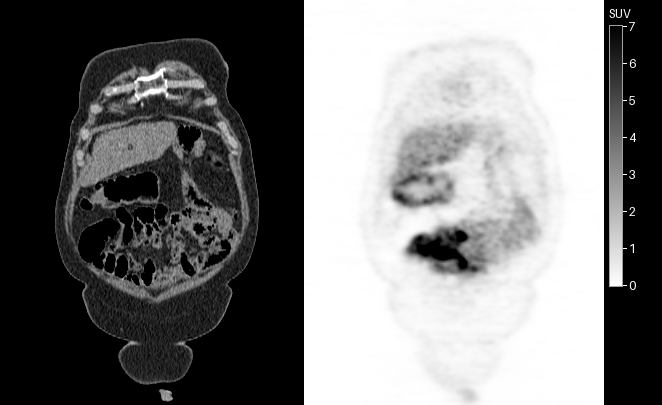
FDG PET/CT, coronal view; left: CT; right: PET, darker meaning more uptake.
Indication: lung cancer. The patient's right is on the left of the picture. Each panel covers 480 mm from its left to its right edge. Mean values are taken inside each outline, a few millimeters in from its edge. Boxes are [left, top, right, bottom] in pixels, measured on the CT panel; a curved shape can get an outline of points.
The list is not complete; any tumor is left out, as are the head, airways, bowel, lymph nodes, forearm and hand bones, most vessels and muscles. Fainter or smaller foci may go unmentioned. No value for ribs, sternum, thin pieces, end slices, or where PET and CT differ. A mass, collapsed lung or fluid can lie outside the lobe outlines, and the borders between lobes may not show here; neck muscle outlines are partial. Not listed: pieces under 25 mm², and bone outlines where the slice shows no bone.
The plane lies in the front part of the trunk.
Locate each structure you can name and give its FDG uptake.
The liver is at [81, 122, 176, 185], SUVmean 2.6. Stomach [177, 126, 201, 145]: SUVmean 1.4. Sternum at [134, 69, 166, 98].
There is increased uptake outside the named organs at [104, 227, 179, 271], [89, 191, 108, 203] and [118, 197, 137, 203] (brightest of these: peak above SUV 7, the top of the scale). Uptake is also increased at [94, 174, 115, 185] and [123, 176, 127, 183] (brightest of these: peak SUV 5.6 in this picture).